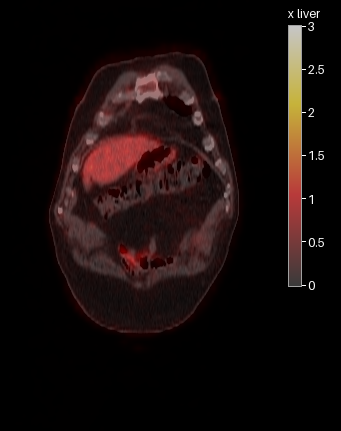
FDG PET/CT, coronal reformat; PET fused with CT.
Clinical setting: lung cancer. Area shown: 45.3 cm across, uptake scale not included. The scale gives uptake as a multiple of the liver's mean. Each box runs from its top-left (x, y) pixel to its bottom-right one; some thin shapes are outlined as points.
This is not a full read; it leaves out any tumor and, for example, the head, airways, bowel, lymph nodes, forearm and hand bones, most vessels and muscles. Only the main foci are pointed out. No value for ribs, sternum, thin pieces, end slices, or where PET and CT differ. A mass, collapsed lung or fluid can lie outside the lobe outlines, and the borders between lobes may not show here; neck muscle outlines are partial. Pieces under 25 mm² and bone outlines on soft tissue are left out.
The plane lies in the front part of the trunk.
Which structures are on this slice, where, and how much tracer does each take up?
| Structure | Location | Uptake |
|---|---|---|
| liver | (83, 137) to (159, 190) | here 0.9 times the whole liver's mean |
| left upper lobe | (164, 94) to (191, 111) | - |
| stomach | (134, 147) to (175, 174) | mean uptake 0.4 times the liver's |
| sternum | (136, 72) to (158, 102) | - |